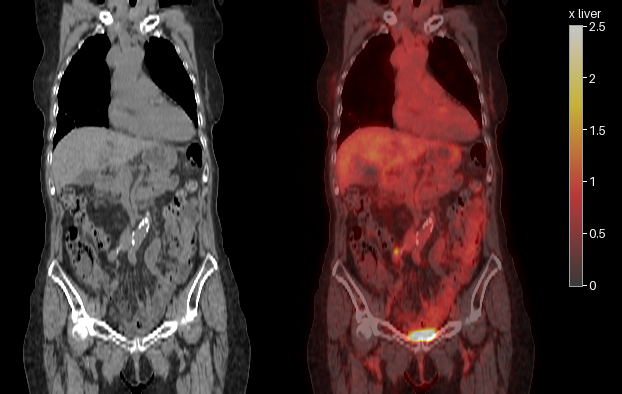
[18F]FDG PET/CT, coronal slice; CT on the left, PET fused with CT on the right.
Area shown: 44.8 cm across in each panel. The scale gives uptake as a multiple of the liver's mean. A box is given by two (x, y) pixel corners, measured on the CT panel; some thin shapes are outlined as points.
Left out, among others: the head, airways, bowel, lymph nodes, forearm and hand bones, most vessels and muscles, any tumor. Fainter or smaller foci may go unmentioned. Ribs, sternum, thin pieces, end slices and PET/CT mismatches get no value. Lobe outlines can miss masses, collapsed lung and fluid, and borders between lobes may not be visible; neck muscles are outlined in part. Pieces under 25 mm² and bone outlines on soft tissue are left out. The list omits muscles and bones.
The plane lies in the front part of the trunk.
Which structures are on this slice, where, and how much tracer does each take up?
Bladder (124, 331)-(149, 337): peak above the display maximum of 2.5 x liver. Gallbladder, (75, 169)-(94, 183), about 0.5 x liver. The liver is at (52, 128)-(160, 193), mean uptake on this slice 0.9 times the whole liver's mean. Lower lobe of the right lung at (54, 128)-(65, 146). Middle lobe of the right lung (57, 94)-(109, 130): about 0.2 x liver. The upper lobe of the left lung is at (145, 38)-(198, 124), about 0.2 x liver. Upper lobe of the right lung (57, 34)-(109, 96): about 0.2 x liver. Pancreas (108, 169)-(132, 196) and (149, 172)-(169, 183): about 0.7 x liver. Stomach with its contents, (142, 144)-(176, 171), about 0.7 x liver. Left lobe of the thyroid at (130, 6)-(137, 21). Right lobe of the thyroid: (126, 9)-(130, 18). Heart muscle outline (152, 103) (172, 103) (173, 106) (179, 106) (193, 125) (193, 137) (190, 140) (167, 140) (166, 137) (163, 137) (162, 133) (152, 127) (146, 115): about 0.9 x liver. Right atrium, (107, 97)-(132, 130), about 0.8 x liver. Left ventricle (161, 109)-(190, 137): about 0.7 x liver. Right ventricle, (130, 113)-(166, 140), about 0.7 x liver. Aorta, (115, 47)-(145, 108) and (134, 213)-(149, 237), about 0.8 x liver. Left common iliac artery: (128, 241)-(140, 262). Left external iliac artery at (168, 303)-(171, 309). The right iliac artery is at (109, 247)-(121, 262) and (103, 297)-(106, 302). Right common iliac artery: (131, 238)-(133, 243). Left external iliac or femoral vein: (166, 310)-(171, 321). The right external iliac or femoral vein is at (100, 306)-(105, 318). IVC at (120, 225)-(129, 240). Pulmonary trunk (139, 75)-(163, 102): about 0.7 x liver.